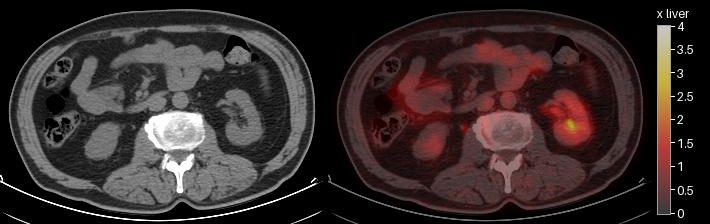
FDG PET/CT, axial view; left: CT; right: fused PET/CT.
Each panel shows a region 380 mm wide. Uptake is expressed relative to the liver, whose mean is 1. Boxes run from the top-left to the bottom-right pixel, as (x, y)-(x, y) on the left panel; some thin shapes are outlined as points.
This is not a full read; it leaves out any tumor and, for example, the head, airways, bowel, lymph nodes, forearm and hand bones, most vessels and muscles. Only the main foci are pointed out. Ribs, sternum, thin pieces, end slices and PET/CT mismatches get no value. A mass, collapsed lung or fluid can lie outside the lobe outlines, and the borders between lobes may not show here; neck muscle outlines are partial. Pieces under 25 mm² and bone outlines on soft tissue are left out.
Abdominal level.
[{"structure": "left kidney", "location": "(225, 89)-(261, 144)", "uptake": "mean uptake 1.3 times the liver's"}, {"structure": "right kidney", "location": "(86, 122)-(119, 157)"}, {"structure": "aorta", "location": "(171, 92)-(188, 107)", "uptake": "mean uptake 0.8 times the liver's"}, {"structure": "inferior vena cava", "location": "(148, 97)-(165, 110)"}, {"structure": "left deep back muscles", "location": "(185, 163)-(251, 198)", "uptake": "mean uptake 0.3 times the liver's"}, {"structure": "right deep back muscles", "location": "(109, 170)-(173, 201)", "uptake": "mean uptake 0.3 times the liver's"}, {"structure": "left psoas", "location": "(201, 127)-(218, 154)", "uptake": "mean uptake 0.2 times the liver's"}, {"structure": "right psoas", "location": "(135, 130)-(152, 160)", "uptake": "mean uptake 0.3 times the liver's"}, {"structure": "vertebrae (parts of two levels)", "location": "(152, 112)-(200, 132) and (151, 137)-(159, 146) and (161, 155)-(168, 168) and (188, 155)-(193, 160) and outline (187, 160) (190, 162) (190, 167) (184, 170) (181, 175) (182, 190) (179, 192) (177, 191) (176, 175) (166, 166) (169, 162) (174, 162) (179, 166)"}]
On PET there is increased uptake at (238, 119)-(247, 130), in or next to the left kidney (peak uptake 3.2 times the liver's mean).